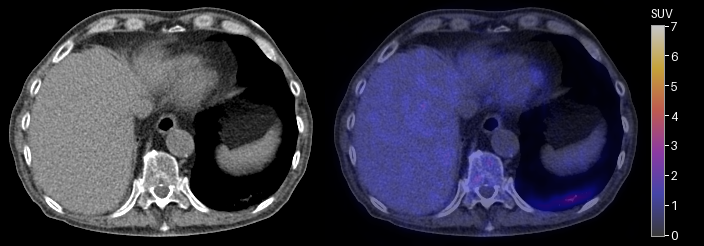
18F-FDG PET/CT, axial view; left: CT; right: fused PET/CT.
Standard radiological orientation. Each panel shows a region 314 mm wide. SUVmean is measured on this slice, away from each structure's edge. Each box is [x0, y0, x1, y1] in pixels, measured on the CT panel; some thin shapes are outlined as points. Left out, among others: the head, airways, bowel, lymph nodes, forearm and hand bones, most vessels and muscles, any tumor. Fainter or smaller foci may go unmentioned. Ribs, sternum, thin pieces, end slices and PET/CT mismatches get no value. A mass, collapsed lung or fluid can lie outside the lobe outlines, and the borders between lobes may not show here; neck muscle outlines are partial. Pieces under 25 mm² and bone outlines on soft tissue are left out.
Level of the lung bases and upper abdomen.
Outlined structures:
Liver: [29, 46, 168, 212]; mean SUV 1.1
Lower lobe of the left lung: outline 251,84 285,84 292,93 298,130 292,162 274,190 269,185 268,188 251,190 232,203 219,201 214,196 209,198 209,202 217,207 208,206 191,188 191,172 197,158 199,113 214,107 222,110 216,116 216,142 212,152 221,180 235,183 253,179 255,182 270,169 276,171 274,161 283,145 286,124 275,103 250,97 246,89 and [252, 197, 259, 202]; mean SUV 0.4, well below the liver
Upper lobe of the left lung: [231, 35, 285, 85]; mean SUV 0.2, well below the liver
Spleen: [217, 127, 279, 172]; mean SUV 0.8, below the liver
Heart muscle: [189, 70, 215, 95]
Right ventricle: [171, 56, 198, 77]
Aorta: [166, 129, 193, 155]; mean SUV 0.6, below the liver
IVC: [131, 98, 152, 117]; mean SUV 0.6, below the liver
Left paraspinal muscles: [168, 207, 215, 225]; mean SUV 0.6
Right paraspinal muscles: [117, 209, 159, 226]; mean SUV 0.5
Vertebra: [139, 150, 188, 208]; mean SUV 1.3
Right ribs: [54, 46, 68, 60] and [31, 79, 41, 92] and [22, 113, 28, 128] and [25, 146, 30, 163] and [111, 183, 140, 217] and [45, 196, 61, 211]
Left ribs: [291, 81, 298, 94] and [297, 116, 302, 131] and [293, 150, 299, 168] and [181, 179, 208, 211] and [254, 198, 273, 211]